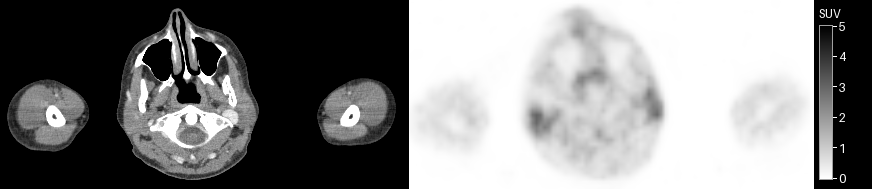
[18F]FDG PET/CT, axial slice; CT on the left, PET in inverted gray scale on the right.
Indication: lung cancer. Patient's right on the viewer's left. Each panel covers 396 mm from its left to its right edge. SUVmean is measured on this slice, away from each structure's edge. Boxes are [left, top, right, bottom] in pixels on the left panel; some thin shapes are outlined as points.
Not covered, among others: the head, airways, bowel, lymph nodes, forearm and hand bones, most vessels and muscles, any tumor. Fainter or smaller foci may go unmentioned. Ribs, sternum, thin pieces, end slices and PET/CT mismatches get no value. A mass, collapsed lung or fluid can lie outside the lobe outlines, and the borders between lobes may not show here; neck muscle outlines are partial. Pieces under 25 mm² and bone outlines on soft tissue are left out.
Level of the upper cervical spine.
Outlined structures:
Left humerus: [341, 104, 359, 126]; SUVmean about 0.3
Right humerus: [46, 105, 64, 126]; SUVmean about 0.7
Cervical vertebrae (parts of two levels): outline 188,105 203,112 216,113 227,119 231,126 209,134 200,120 201,115 194,111 185,112 179,116 174,137 191,148 183,148 164,131 152,131 151,127 162,116 and [186, 113, 196, 123]; SUVmean about 1.1
A focus of increased uptake lies at the level of the upper neck, far right of the midline, at [123, 112, 132, 127]; peak SUV 3.0 in this picture. A focus of increased uptake lies at the level of the upper neck, far left of the midline, at [244, 107, 249, 116]; peak SUV 2.8 in this picture.